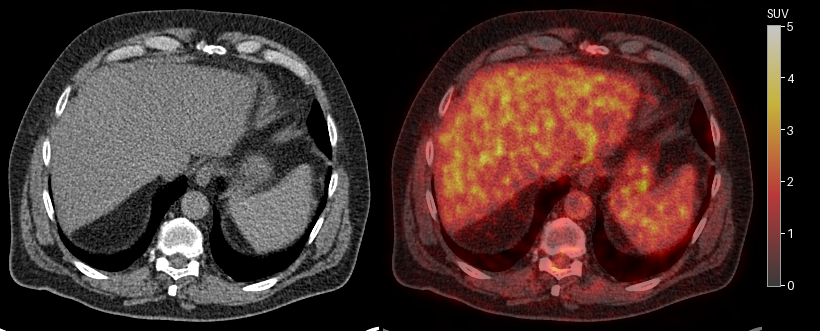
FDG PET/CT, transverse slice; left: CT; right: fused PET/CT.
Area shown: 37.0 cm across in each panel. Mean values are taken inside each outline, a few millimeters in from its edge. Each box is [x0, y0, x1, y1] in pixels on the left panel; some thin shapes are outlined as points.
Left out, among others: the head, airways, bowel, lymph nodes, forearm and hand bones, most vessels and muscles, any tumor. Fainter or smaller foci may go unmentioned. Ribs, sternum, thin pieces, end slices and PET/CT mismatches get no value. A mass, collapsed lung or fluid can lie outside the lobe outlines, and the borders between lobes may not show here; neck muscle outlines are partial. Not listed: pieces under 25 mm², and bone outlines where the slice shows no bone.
Lower chest and upper abdomen.
[{"structure": "liver", "location": "[52, 63, 253, 227]", "uptake": "SUVmean 2.3"}, {"structure": "left lower lobe", "location": "outline 325,192 324,207 298,255 287,267 261,278 237,281 215,261 209,239 214,211 218,212 219,230 225,242 243,256 258,259 298,242 311,224 and [325, 168, 330, 188]", "uptake": "SUVmean 0.5, well below the liver"}, {"structure": "right lower lobe", "location": "outline 183,179 184,191 162,215 147,247 124,268 105,270 95,267 75,256 63,241 60,231 75,248 92,256 113,256 131,248 148,230 155,197", "uptake": "SUVmean 0.5, well below the liver"}, {"structure": "left upper lobe", "location": "[308, 102, 330, 151]"}, {"structure": "spleen", "location": "[229, 165, 311, 248]", "uptake": "SUVmean 1.9, below the liver"}, {"structure": "stomach", "location": "[234, 159, 268, 196]"}, {"structure": "aorta", "location": "[182, 191, 208, 219]", "uptake": "SUVmean 1.6, below the liver"}, {"structure": "inferior vena cava", "location": "[157, 159, 181, 174]", "uptake": "SUVmean 1.9, below the liver"}, {"structure": "left deep back muscles", "location": "[180, 280, 238, 302]", "uptake": "SUVmean 1.0"}, {"structure": "right deep back muscles", "location": "[115, 272, 167, 295]", "uptake": "SUVmean 0.9"}, {"structure": "sternum", "location": "[200, 45, 223, 53]"}, {"structure": "vertebrae (parts of three levels)", "location": "[165, 219, 196, 230] and [157, 237, 202, 256] and [159, 259, 167, 262] and [157, 262, 198, 279] and [189, 262, 198, 265] and [169, 285, 176, 295]"}, {"structure": "right ribs", "location": "[55, 88, 68, 116] and [43, 142, 50, 165] and [43, 191, 53, 219] and [75, 262, 108, 278]"}, {"structure": "left ribs", "location": "[328, 115, 336, 145] and [328, 174, 336, 196] and [308, 219, 322, 244] and [243, 279, 275, 290]"}]